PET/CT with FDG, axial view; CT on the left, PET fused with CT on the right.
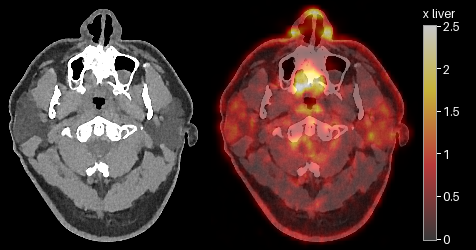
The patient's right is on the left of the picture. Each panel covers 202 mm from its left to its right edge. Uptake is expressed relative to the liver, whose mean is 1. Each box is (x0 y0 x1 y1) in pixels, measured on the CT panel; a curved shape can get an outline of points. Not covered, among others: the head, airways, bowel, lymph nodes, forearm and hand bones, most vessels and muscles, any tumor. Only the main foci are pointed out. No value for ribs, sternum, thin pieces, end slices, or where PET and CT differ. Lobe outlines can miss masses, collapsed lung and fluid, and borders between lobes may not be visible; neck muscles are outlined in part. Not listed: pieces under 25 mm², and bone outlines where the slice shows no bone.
Level of the upper cervical spine.
The cervical vertebrae (parts of two levels) are at (76 117 121 141) and (93 124 103 136) and (125 125 135 135) and (87 159 107 176).
Focal uptake at the level of the upper neck, near the midline, in front of the spine, at (82 68 113 95): peak above 2.5 times the liver's mean, the top of the scale. There is a focus of increased uptake at the level of the upper neck, over 4 cm in front of the spine (peak above 2.5 times the liver's mean, the top of the scale), at (77 28 89 37). Focal uptake at the level of the upper neck, over 4 cm in front of the spine, near the midline, at (94 8 111 18): peak uptake 2.4 times the liver's mean. Focal uptake at the level of the upper neck, over 4 cm in front of the spine, at (108 26 121 39): peak uptake 2.3 times the liver's mean. There is a focus of increased uptake at the level of the upper neck, near the midline, next to the spine (peak uptake 1.8 times the liver's mean), at (87 105 109 115).